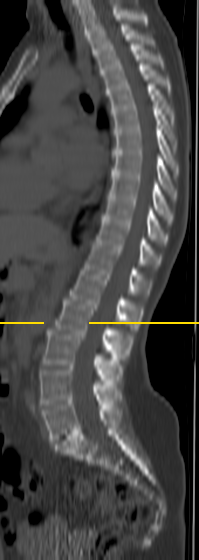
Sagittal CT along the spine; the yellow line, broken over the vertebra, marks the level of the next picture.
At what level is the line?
The line runs through the body of L2.
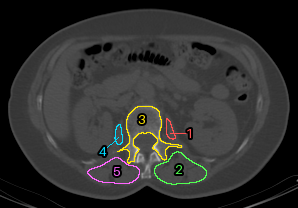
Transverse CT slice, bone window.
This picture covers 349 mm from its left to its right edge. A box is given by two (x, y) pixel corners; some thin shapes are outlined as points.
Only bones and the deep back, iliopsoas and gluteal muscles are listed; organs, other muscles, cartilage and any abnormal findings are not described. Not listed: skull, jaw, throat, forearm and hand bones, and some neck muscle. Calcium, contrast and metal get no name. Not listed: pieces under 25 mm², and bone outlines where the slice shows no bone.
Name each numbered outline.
1: left psoas
2: left deep back muscles
3: L2 vertebra
4: right psoas
5: right deep back muscles
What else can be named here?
Part of L1: (141, 152)-(159, 178) and (135, 153)-(143, 162)
Left 10th rib: (257, 97)-(262, 111)
Left 11th rib: (237, 138)-(247, 152)
Left 12th rib: (204, 159)-(213, 161)
Right 10th rib: (37, 96)-(40, 110)
Right 11th rib: (47, 134)-(56, 147)
Right 12th rib: (83, 160)-(95, 164)